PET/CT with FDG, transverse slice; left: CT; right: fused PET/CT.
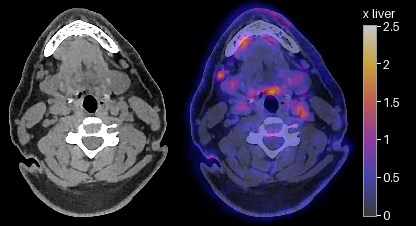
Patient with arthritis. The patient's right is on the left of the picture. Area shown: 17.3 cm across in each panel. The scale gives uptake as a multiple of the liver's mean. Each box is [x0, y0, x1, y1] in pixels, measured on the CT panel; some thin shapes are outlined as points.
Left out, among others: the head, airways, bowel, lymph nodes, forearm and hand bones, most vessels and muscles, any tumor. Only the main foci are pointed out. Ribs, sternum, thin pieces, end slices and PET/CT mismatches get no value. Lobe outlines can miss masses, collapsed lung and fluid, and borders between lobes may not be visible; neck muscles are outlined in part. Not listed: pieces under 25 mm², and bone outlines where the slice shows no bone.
Level of the middle cervical spine.
Cervical vertebrae (parts of two levels) at [84, 118, 97, 123] and [66, 124, 119, 161].
There is a focus of increased uptake at the level of the middle of the neck, near the midline, in front of the spine (peak uptake 1.9 times the liver's mean), at [85, 87, 96, 94]. Focal uptake at the level of the middle of the neck, over 4 cm in front of the spine, at [59, 38, 65, 46]: peak uptake 1.6 times the liver's mean.